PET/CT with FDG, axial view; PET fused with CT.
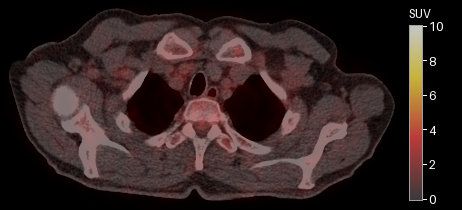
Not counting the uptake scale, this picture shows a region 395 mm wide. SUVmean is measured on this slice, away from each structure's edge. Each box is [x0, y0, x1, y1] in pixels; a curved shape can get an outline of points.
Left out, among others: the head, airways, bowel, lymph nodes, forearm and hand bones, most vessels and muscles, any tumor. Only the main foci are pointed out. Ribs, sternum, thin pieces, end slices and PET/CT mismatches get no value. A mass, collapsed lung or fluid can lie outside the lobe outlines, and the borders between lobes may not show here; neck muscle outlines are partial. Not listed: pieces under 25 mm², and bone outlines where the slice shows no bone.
Level of the thoracic inlet.
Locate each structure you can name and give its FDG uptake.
| Structure | Location | Uptake |
|---|---|---|
| left upper lobe | [227, 76, 281, 140] | SUVmean 0.5 |
| right upper lobe | [129, 74, 181, 133] | SUVmean 0.4 |
| left thyroid lobe | [206, 63, 221, 80] | - |
| left deep back muscles | [206, 145, 232, 170] | SUVmean 0.6 |
| right deep back muscles | [167, 142, 194, 169] | SUVmean 0.6 |
| left clavicle | [216, 37, 252, 63] | SUVmean 1.2 |
| right clavicle | [153, 32, 192, 59] | SUVmean 1.2 |
| right humerus | [51, 84, 81, 118] | SUVmean 0.4 |
| left scapula | outline 330,122 344,123 346,133 324,146 311,173 311,187 299,186 303,173 295,163 290,169 271,170 279,157 296,158 310,153 322,127 | SUVmean 0.9 |
| right scapula | outline 82,103 108,139 119,148 117,151 110,146 101,146 96,151 97,176 93,177 85,173 78,154 82,137 77,132 67,131 60,121 70,117 | SUVmean 0.9 |
| vertebrae (parts of two levels) | [184, 97, 223, 121] and [166, 124, 194, 147] and [209, 125, 235, 152] and [190, 136, 212, 169] | SUVmean 1.6 |
| right ribs | [124, 73, 146, 100] and [116, 114, 129, 132] and [147, 124, 178, 144] | - |
| left ribs | [261, 73, 286, 100] and [281, 111, 298, 133] and outline 223,116 228,126 237,134 269,150 258,153 238,146 222,124 | - |